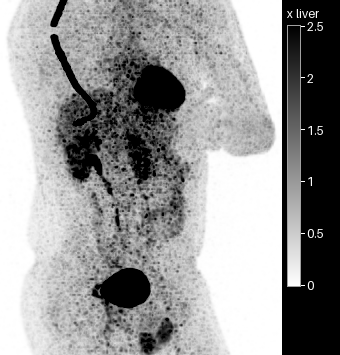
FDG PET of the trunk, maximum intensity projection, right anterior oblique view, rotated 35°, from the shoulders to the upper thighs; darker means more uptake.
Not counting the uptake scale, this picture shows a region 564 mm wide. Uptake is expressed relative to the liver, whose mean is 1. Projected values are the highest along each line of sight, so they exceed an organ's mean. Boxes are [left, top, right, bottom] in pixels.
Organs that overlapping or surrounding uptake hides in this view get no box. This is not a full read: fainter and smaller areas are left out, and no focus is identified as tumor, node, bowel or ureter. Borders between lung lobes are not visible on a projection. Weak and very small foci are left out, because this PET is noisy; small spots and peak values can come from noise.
Heart, [108, 54, 187, 117], peak above 2.5 times the liver's mean, the top of the scale. Right kidney [58, 121, 107, 183]: peak above 2.5 times the liver's mean, the top of the scale. Left kidney [118, 125, 161, 185]: peak above 2.5 times the liver's mean, the top of the scale. Urinary bladder, [98, 270, 151, 310], peak above 2.5 times the liver's mean, the top of the scale.
Increased uptake in or beside the right arm covers [50, 33, 96, 126] (peak above 2.5 times the liver's mean, the top of the scale). A focus of increased uptake lies in or beside the right arm, at [50, 0, 67, 26]; peak above 2.5 times the liver's mean, the top of the scale. A focus of increased uptake lies in the region below the hip bones, near the midline, at [139, 332, 156, 354]; peak above 2.5 times the liver's mean, the top of the scale. Uptake in or beside an arm can be tracer in a vein, in tubing or on the skin.
Further areas of uptake project over the abdomen or pelvis at [156, 317, 173, 342], [93, 155, 113, 196], [90, 281, 103, 298], [118, 267, 143, 273] and [114, 208, 119, 226]; brightest of these: peak above 2.5 times the liver's mean, the top of the scale.